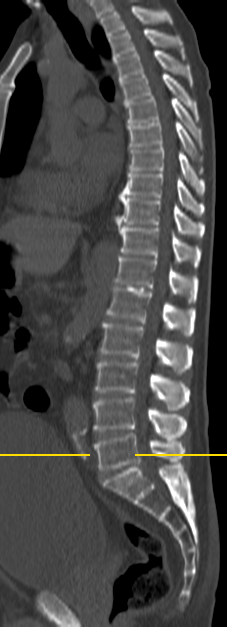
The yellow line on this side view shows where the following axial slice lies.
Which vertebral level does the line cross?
Level: L5.
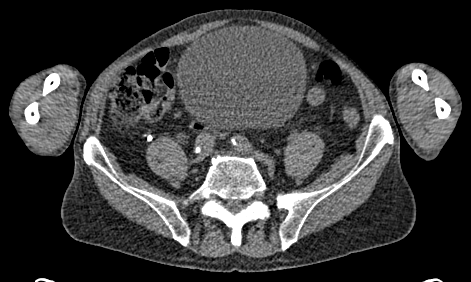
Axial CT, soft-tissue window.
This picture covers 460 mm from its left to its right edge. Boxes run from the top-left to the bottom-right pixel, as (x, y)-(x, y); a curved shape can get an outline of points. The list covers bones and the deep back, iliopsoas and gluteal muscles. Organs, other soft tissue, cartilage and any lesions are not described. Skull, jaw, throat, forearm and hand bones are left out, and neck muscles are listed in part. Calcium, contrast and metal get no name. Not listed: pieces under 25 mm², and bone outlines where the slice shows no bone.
On this slice:
L5 vertebra: (189, 157)-(264, 199) and outline (214, 205) (233, 217) (253, 206) (262, 218) (246, 221) (239, 229) (241, 241) (234, 244) (231, 241) (233, 228) (206, 214)
Left ilium: outline (376, 114) (389, 123) (392, 142) (349, 181) (320, 199) (302, 222) (296, 241) (283, 250) (280, 225) (288, 214) (293, 194) (319, 191) (341, 180) (359, 161) (371, 120)
Right ilium: outline (89, 135) (98, 138) (111, 167) (129, 185) (175, 203) (179, 216) (190, 231) (187, 245) (174, 239) (171, 229) (147, 202) (85, 161) (83, 145)
Sacrum: (276, 194)-(292, 208)
Left deep back muscles: (245, 225)-(276, 256)
Right deep back muscles: (194, 219)-(228, 254)
Left gluteus medius: outline (385, 148) (390, 151) (389, 161) (367, 199) (335, 224) (315, 233) (305, 233) (303, 228) (311, 214) (353, 182)
Right gluteus medius: outline (94, 169) (155, 212) (164, 223) (165, 233) (157, 233) (117, 210) (92, 181)
Left psoas: (283, 132)-(322, 174)
Left iliacus: outline (363, 128) (364, 142) (355, 165) (329, 184) (306, 188) (340, 155) (354, 147)
Right psoas: (148, 138)-(187, 179)
Right iliacus: (119, 168)-(156, 190)